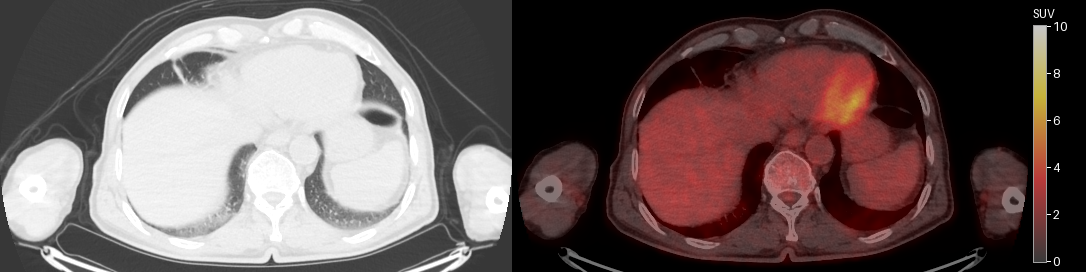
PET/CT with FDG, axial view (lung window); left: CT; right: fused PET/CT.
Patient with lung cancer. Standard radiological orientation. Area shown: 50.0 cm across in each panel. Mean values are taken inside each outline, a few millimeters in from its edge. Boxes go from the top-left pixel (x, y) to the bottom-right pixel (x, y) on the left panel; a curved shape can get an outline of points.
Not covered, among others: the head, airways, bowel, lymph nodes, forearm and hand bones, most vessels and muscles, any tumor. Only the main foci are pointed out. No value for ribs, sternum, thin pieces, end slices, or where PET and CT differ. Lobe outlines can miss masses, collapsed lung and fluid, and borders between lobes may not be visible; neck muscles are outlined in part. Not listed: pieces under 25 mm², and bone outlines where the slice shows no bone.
Level of the lung bases and upper abdomen.
[{"structure": "liver", "location": "(123, 91) to (233, 225)", "uptake": "mean SUV 2.5"}, {"structure": "lower lobe of the left lung", "location": "outline (317, 132) (322, 135) (322, 180) (327, 193) (355, 211) (382, 211) (399, 203) (388, 216) (359, 230) (341, 230) (324, 222) (312, 211) (304, 196) (304, 180) (314, 171) (321, 153) (314, 136) and (400, 114) to (408, 137)", "uptake": "mean SUV 1.3, below the liver"}, {"structure": "lower lobe of the right lung", "location": "outline (251, 143) (256, 150) (247, 163) (242, 203) (227, 222) (208, 234) (193, 237) (172, 236) (151, 225) (185, 226) (219, 209) (228, 193) (232, 157) (241, 146)", "uptake": "mean SUV 1.3, below the liver"}, {"structure": "middle lobe of the right lung", "location": "outline (191, 52) (214, 52) (225, 59) (208, 67) (205, 82) (164, 86) (138, 100) (123, 116) (135, 86) (155, 66)", "uptake": "mean SUV 0.5, well below the liver"}, {"structure": "upper lobe of the left lung", "location": "(357, 57) to (405, 113)", "uptake": "mean SUV 0.5, well below the liver"}, {"structure": "spleen", "location": "(331, 141) to (404, 206)", "uptake": "mean SUV 2.2, similar to the liver"}, {"structure": "stomach with its contents", "location": "(328, 118) to (373, 160)", "uptake": "mean SUV 2.2, similar to the liver"}, {"structure": "heart muscle", "location": "(299, 54) to (358, 121)", "uptake": "mean SUV 4.5, above the liver"}, {"structure": "right atrium", "location": "(236, 90) to (262, 116)"}, {"structure": "left ventricle", "location": "(324, 62) to (349, 97)", "uptake": "mean SUV 3.2, above the liver"}, {"structure": "right ventricle", "location": "(245, 46) to (328, 114)", "uptake": "mean SUV 2.1, below the liver"}, {"structure": "aorta", "location": "(289, 135) to (317, 163)", "uptake": "mean SUV 1.9, below the liver"}, {"structure": "IVC", "location": "(223, 120) to (259, 145)", "uptake": "mean SUV 2.0, below the liver"}, {"structure": "left paraspinal muscles", "location": "(281, 214) to (333, 246)", "uptake": "mean SUV 0.8"}, {"structure": "right paraspinal muscles", "location": "(217, 214) to (269, 248)", "uptake": "mean SUV 0.9"}, {"structure": "left humerus", "location": "(486, 187) to (508, 212)", "uptake": "mean SUV 0.5"}, {"structure": "right humerus", "location": "(20, 175) to (45, 201)", "uptake": "mean SUV 0.5"}, {"structure": "vertebrae (parts of two levels)", "location": "(248, 151) to (298, 206) and outline (257, 204) (271, 210) (284, 209) (278, 218) (277, 225) (280, 240) (271, 238) (272, 222) (264, 212) (257, 208)", "uptake": "mean SUV 2.2"}, {"structure": "right ribs", "location": "(117, 90) to (128, 118) and (116, 151) to (121, 180) and (123, 204) to (148, 234) and (170, 238) to (202, 248)"}, {"structure": "left ribs", "location": "(367, 49) to (379, 65) and (401, 88) to (413, 115) and (410, 138) to (417, 163) and (397, 185) to (414, 217) and (298, 188) to (303, 198) and (343, 230) to (374, 242)"}]